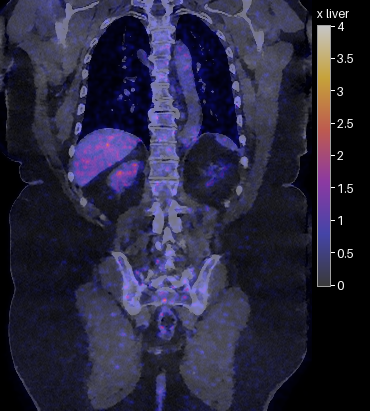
[18F]FDG PET/CT, coronal slice; PET fused with CT.
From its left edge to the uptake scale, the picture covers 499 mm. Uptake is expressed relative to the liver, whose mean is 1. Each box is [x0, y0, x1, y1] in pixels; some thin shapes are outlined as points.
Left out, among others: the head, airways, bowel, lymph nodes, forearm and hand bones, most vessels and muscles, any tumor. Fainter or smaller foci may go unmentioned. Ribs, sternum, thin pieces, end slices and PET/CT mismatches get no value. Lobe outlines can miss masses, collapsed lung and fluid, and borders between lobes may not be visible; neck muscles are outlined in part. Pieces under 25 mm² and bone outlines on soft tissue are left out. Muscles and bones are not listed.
The plane lies in the back part of the trunk.
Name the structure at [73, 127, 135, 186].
Liver, here 1.1 times the whole liver's mean.
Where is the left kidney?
At [210, 162, 216, 169].
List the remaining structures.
Right kidney: [107, 159, 139, 189]; mean uptake 1.1 times the liver's
Right lower lobe: [79, 65, 151, 145]; mean uptake 0.3 times the liver's
Spleen: [215, 134, 235, 149]
Left lower lobe: [193, 64, 238, 144]; mean uptake 0.3 times the liver's
Right middle lobe: [87, 90, 94, 93]
Left upper lobe: [175, 12, 231, 84]; mean uptake 0.3 times the liver's
Aorta: [173, 41, 199, 144]; mean uptake 0.7 times the liver's
Right upper lobe: [87, 15, 148, 90]; mean uptake 0.2 times the liver's
Increased uptake in or close to the right kidney lies at [117, 171, 120, 174]; peak uptake 2.3 times the liver's mean.